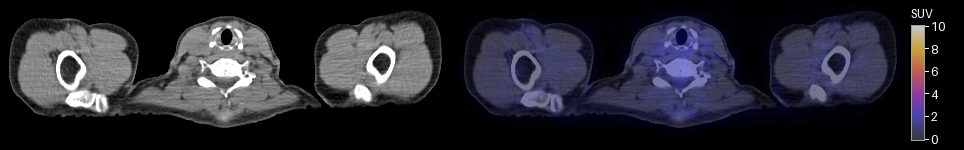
FDG PET/CT, axial view; left: CT; right: fused PET/CT.
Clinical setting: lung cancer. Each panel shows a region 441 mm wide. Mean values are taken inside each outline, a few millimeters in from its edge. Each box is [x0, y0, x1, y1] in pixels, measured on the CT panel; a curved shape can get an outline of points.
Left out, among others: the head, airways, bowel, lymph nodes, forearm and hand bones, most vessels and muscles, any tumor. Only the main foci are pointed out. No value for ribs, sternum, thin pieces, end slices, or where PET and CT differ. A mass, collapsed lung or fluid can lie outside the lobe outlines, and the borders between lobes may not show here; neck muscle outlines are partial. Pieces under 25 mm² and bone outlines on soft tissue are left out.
Lower neck.
Anatomy and uptake:
Left paraspinal muscles (part): [232, 89, 254, 108]; mean SUV 0.9
Right paraspinal muscles (part): [188, 89, 218, 108]; mean SUV 0.9
Right clavicle: [95, 95, 107, 110]
Left humerus: [366, 46, 394, 85]; mean SUV 0.6
Right humerus: [56, 51, 86, 92]; mean SUV 0.6
Left scapula: [354, 84, 371, 102]
Right scapula: [66, 89, 95, 107]; mean SUV 0.7
Cervical vertebrae (parts of two levels): outline 222,58 239,64 247,61 241,72 245,78 248,77 246,70 253,73 250,83 235,86 223,94 222,90 225,92 242,78 238,74 214,74 208,66 202,71 200,63 200,59 213,64 and [199, 78, 210, 83] and [202, 83, 214, 86]; mean SUV 1.6